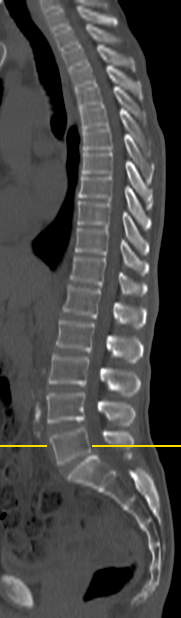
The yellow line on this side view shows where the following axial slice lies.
The slice is at L5.
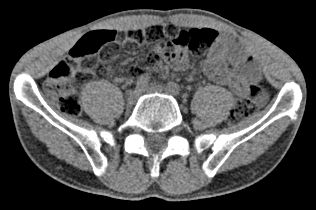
CT, axial slice, soft-tissue window.
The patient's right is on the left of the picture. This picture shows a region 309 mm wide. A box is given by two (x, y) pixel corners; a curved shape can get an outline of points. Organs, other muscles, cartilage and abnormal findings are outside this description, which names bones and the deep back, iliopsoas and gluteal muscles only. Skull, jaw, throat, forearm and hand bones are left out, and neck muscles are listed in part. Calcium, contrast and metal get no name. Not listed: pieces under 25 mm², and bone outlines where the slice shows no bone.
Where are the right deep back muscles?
At (109, 153)-(149, 190).
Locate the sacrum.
At (195, 134)-(215, 152) and (101, 131)-(114, 145).
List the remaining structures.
Left deep back muscles: (163, 159)-(202, 192)
Left iliacus: outline (266, 108) (265, 113) (251, 124) (234, 132) (221, 132) (224, 126) (240, 122) (256, 111)
Left ilium: outline (289, 80) (299, 85) (302, 94) (294, 111) (295, 118) (281, 116) (236, 145) (209, 178) (203, 170) (203, 163) (213, 152) (216, 139) (223, 134) (238, 133) (262, 119)
Right iliacus: (58, 111)-(89, 125)
Right psoas: (81, 82)-(123, 122)
Left gluteus medius: outline (283, 117) (288, 119) (288, 127) (265, 152) (246, 164) (223, 169) (236, 148)
Right gluteus medius: outline (24, 109) (31, 109) (71, 139) (85, 156) (85, 167) (78, 167) (53, 153) (33, 132)
Left psoas: (190, 86)-(231, 124)
L5 vertebra: (119, 94)-(180, 132) and (163, 140)-(183, 158) and (129, 139)-(146, 155) and (152, 156)-(158, 175)
Right ilium: outline (21, 73) (31, 76) (43, 101) (59, 117) (79, 128) (94, 131) (100, 143) (98, 150) (106, 159) (102, 175) (93, 172) (92, 163) (75, 139) (16, 96) (13, 83)